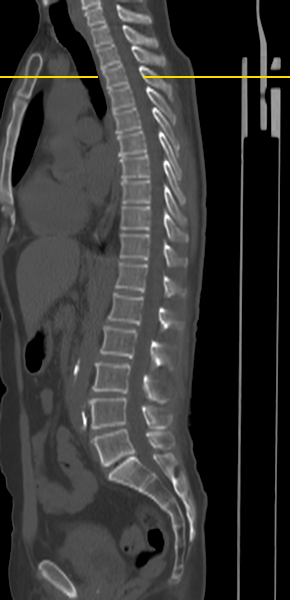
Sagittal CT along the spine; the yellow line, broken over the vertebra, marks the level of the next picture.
Level: T4.
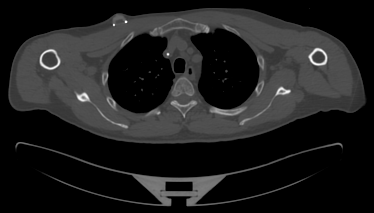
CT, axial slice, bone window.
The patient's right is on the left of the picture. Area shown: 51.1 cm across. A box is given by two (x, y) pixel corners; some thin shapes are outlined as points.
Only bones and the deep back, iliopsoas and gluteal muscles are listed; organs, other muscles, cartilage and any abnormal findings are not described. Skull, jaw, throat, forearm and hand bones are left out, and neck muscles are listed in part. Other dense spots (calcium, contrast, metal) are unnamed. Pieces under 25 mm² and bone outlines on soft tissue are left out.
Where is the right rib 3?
At (102, 72)-(107, 85).
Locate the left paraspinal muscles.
At (187, 109)-(209, 124).
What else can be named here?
Right humerus: (39, 49)-(60, 69)
Sternum: (159, 18)-(197, 33)
Left scapula: outline (280, 86) (289, 89) (290, 91) (284, 95) (277, 95) (264, 111) (245, 121) (243, 124) (240, 123) (243, 119) (252, 117) (263, 110) (269, 104)
Left rib 4: (255, 80)-(263, 96)
Right rib 2: (121, 32)-(132, 46)
Right scapula: outline (83, 91) (107, 118) (127, 126) (125, 128) (112, 123) (91, 103) (80, 101) (76, 92)
T4: (172, 77)-(194, 96) and (171, 101)-(196, 116)
Left humerus: (308, 47)-(327, 65)
Right rib 5: (146, 109)-(159, 115)
Right paraspinal muscles: (160, 109)-(181, 126)
Left rib 5: (210, 106)-(245, 115)
Left rib 2: (222, 24)-(239, 34)
Left rib 1: (205, 25)-(208, 32)
Right rib 4: (106, 97)-(116, 110)
Left rib 3: (257, 55)-(263, 68)